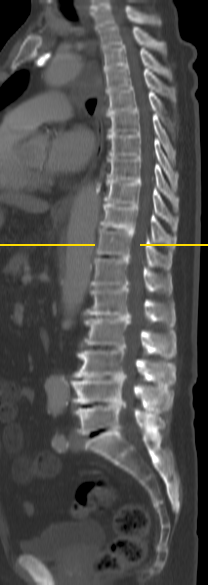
The yellow line on this side view shows where the following axial slice lies.
The slice is at T11.
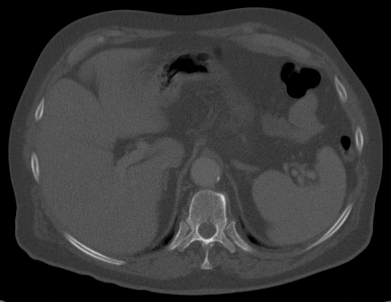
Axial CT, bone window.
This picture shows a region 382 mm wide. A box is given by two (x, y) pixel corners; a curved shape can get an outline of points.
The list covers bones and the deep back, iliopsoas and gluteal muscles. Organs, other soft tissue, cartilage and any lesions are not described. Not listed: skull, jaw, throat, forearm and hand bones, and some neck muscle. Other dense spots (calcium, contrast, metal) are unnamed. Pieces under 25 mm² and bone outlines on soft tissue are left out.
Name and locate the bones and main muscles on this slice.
Labeled structures:
- Part of T10: (202, 245)-(212, 268)
- T11 vertebra: (177, 189)-(235, 252)
- Left 8th rib: (336, 77)-(346, 101)
- Left 9th rib: (356, 128)-(362, 153)
- Left 10th rib: (305, 205)-(350, 250)
- Left 11th rib: (227, 222)-(253, 251)
- Right 8th rib: (36, 99)-(42, 121)
- Right 9th rib: (31, 154)-(38, 181)
- Right 10th rib: outline (65, 234) (86, 248) (92, 249) (109, 259) (122, 260) (124, 264) (113, 264) (88, 255) (69, 241)
- Right 11th rib: (168, 223)-(187, 248)
- Left deep back muscles: (213, 248)-(275, 275)
- Right deep back muscles: (139, 246)-(201, 276)